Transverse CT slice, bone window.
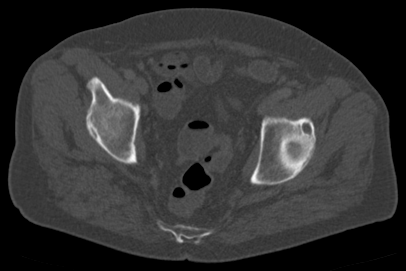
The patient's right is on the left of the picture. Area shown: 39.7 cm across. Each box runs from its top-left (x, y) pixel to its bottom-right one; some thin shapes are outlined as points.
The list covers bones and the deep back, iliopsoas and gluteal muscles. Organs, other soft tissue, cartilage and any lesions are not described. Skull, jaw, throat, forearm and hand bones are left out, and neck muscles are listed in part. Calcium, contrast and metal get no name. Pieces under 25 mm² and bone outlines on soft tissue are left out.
Pelvic level.
| Structure | Location |
|---|---|
| left hip bone | (251, 115) to (316, 185) |
| right hip bone | (86, 77) to (139, 164) |
| sacrum | (157, 221) to (211, 242) |
| left gluteus maximus | (222, 181) to (364, 242) |
| right gluteus maximus | (39, 147) to (153, 239) |
| left gluteus medius | (318, 118) to (369, 188) |
| right gluteus medius | (33, 83) to (69, 154) |
| left gluteus minimus | outline (341, 112) (346, 112) (349, 117) (340, 143) (320, 173) (314, 179) (302, 182) (302, 175) (318, 156) (325, 135) |
| right gluteus minimus | outline (67, 80) (72, 84) (87, 134) (100, 151) (79, 145) (67, 125) (62, 106) (62, 87) |
| left iliopsoas | (273, 86) to (336, 116) |
| right iliopsoas | (77, 55) to (135, 99) |